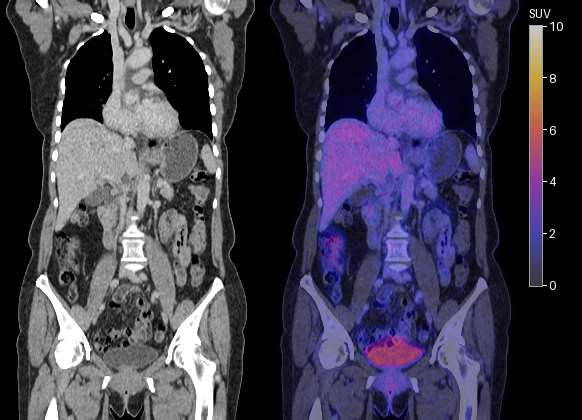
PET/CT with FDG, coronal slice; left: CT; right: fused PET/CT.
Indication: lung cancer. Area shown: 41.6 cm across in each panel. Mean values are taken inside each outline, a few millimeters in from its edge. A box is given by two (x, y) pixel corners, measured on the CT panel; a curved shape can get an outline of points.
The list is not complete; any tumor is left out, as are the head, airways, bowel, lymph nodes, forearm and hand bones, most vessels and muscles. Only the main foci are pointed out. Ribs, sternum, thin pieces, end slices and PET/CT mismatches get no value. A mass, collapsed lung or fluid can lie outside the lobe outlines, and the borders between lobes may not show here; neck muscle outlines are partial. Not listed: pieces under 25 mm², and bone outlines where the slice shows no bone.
The plane lies in the middle of the trunk.
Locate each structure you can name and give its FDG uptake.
Outlined structures:
- Urinary bladder: (103, 343)-(156, 366); peak SUV 5.6 in this picture
- Gallbladder: (85, 187)-(103, 203); SUVmean about 0.9
- Liver: (55, 118)-(136, 230); SUVmean about 3.1
- Left lower lobe: (184, 112)-(211, 138); SUVmean about 0.5
- Right lower lobe: outline (71, 112) (91, 114) (95, 118) (99, 118) (101, 123) (92, 117) (76, 117) (75, 119) (71, 119) (62, 128) (60, 126) (62, 123) (62, 114) (70, 114)
- Right middle lobe: (62, 90)-(109, 119); SUVmean about 0.6
- Left upper lobe: (149, 28)-(209, 125); SUVmean about 0.6
- Right upper lobe: (65, 32)-(112, 93); SUVmean about 0.5
- Pancreas: (160, 180)-(172, 200); SUVmean about 1.8
- Spleen: (200, 144)-(214, 171); SUVmean about 1.8
- Stomach: (144, 131)-(197, 181); SUVmean about 1.5
- Right thyroid lobe: (120, 2)-(125, 12)
- Myocardium: outline (156, 97) (162, 97) (169, 101) (178, 112) (178, 130) (169, 138) (151, 138) (144, 134) (139, 126) (139, 120) (141, 120) (154, 133) (166, 133) (172, 128) (172, 112) (160, 102) (153, 100); SUVmean about 2.2
- Left atrium: (139, 97)-(152, 115)
- Right atrium: (102, 94)-(136, 132); SUVmean about 2.4
- Left ventricle: (140, 101)-(172, 132); SUVmean about 2.6
- Right ventricle: (134, 127)-(136, 130)
- Aorta: (137, 174)-(149, 213) and (126, 49)-(150, 68); SUVmean about 2.3
- Left common iliac artery: (139, 272)-(146, 278)
- Left iliac artery: (153, 291)-(156, 297)
- Right iliac artery: (110, 279)-(117, 288) and (99, 304)-(103, 310)
- Left iliac vein: (126, 270)-(140, 282) and (161, 311)-(166, 325)
- Right iliac vein: (118, 266)-(126, 276) and (92, 311)-(99, 323)
- Inferior vena cava: (118, 184)-(124, 213) and (125, 137)-(134, 145) and (120, 216)-(124, 226)
- Portal and splenic vein: (99, 174)-(112, 181) and (156, 180)-(162, 186)
- Pulmonary artery: (130, 69)-(149, 83); SUVmean about 2.0
- Left gluteus medius: (210, 291)-(228, 353); SUVmean about 0.7
- Right gluteus medius: (27, 294)-(44, 353); SUVmean about 0.7
- Left gluteus minimus: (198, 309)-(211, 355); SUVmean about 0.8
- Right gluteus minimus: (43, 296)-(56, 344); SUVmean about 0.9
- Left iliopsoas: outline (149, 240) (153, 240) (160, 247) (169, 266) (173, 285) (174, 309) (182, 303) (182, 300) (196, 302) (205, 292) (199, 305) (176, 327) (172, 325) (160, 305) (153, 279) (151, 278) (146, 252); SUVmean about 0.8
- Right iliopsoas: outline (106, 255) (112, 255) (114, 261) (114, 269) (108, 290) (87, 322) (86, 327) (81, 329) (63, 308) (62, 304) (59, 303) (56, 294) (61, 296) (69, 306) (85, 306) (88, 301) (93, 274) (99, 262) and (59, 373)-(66, 387); SUVmean about 0.7
- Left ilium and acetabulum: outline (215, 277) (218, 277) (221, 281) (222, 288) (211, 296) (211, 299) (203, 307) (199, 315) (196, 330) (199, 344) (197, 346) (182, 344) (176, 350) (174, 348) (171, 351) (171, 359) (165, 363) (170, 343) (179, 326) (209, 293); SUVmean about 1.0
- Left inferior pubic (ischiopubic) ramus: (145, 377)-(153, 391)
- Right ilium and acetabulum: outline (41, 274) (46, 277) (47, 284) (58, 303) (77, 324) (77, 327) (85, 337) (89, 345) (89, 357) (87, 359) (85, 351) (75, 342) (62, 342) (57, 338) (60, 331) (57, 313) (47, 294) (36, 284); SUVmean about 1.1
- Right inferior pubic (ischiopubic) ramus: (102, 377)-(109, 387)
- Left clavicle: (162, 7)-(171, 16)
- Right clavicle: (91, 13)-(102, 21)
- Left femur: (173, 341)-(215, 419); SUVmean about 0.9
- Right femur: (54, 339)-(82, 368) and (45, 397)-(57, 419); SUVmean about 0.8
- Left humerus: (204, 0)-(228, 14); SUVmean about 0.7
- Right humerus: (36, 0)-(46, 8)
- Vertebrae (parts of three levels): (123, 225)-(142, 235) and (121, 240)-(145, 260) and (126, 264)-(141, 269); SUVmean about 2.1
- Right ribs: (92, 30)-(103, 36) and (76, 43)-(83, 50) and (64, 60)-(69, 68) and (62, 79)-(64, 93) and (57, 101)-(61, 111) and (56, 116)-(59, 125) and (55, 131)-(59, 141) and (52, 150)-(56, 158) and (51, 172)-(54, 181) and (54, 197)-(56, 205)
- Left ribs: (164, 26)-(173, 33) and (186, 37)-(192, 44) and (200, 52)-(204, 59) and (205, 66)-(210, 74) and (208, 86)-(213, 96) and (210, 105)-(214, 115) and (212, 124)-(216, 136) and (214, 146)-(216, 155) and (217, 169)-(219, 177) and (212, 199)-(216, 207)